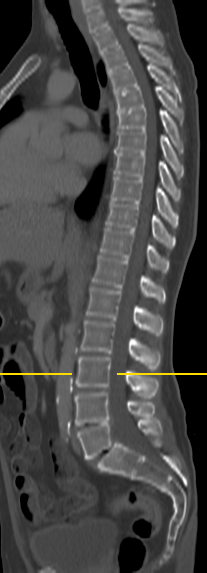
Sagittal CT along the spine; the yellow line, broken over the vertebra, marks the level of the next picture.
The line crosses the L3 vertebral body.
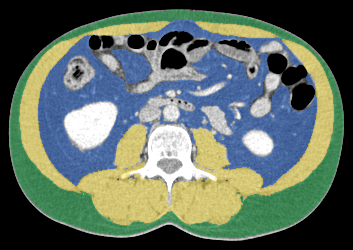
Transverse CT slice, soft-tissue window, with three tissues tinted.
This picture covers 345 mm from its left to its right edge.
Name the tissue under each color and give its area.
Yellow: skeletal muscle, 158 cm²
Blue: visceral fat, 171 cm²
Green: subcutaneous fat, 116 cm²